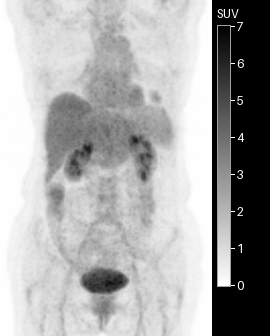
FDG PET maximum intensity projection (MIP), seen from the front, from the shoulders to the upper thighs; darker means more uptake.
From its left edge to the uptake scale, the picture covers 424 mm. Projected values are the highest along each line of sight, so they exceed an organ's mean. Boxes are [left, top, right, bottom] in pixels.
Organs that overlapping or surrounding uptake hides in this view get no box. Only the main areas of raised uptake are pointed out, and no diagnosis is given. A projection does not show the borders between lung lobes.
Heart, [82, 68, 148, 117], peak SUV 3.7 in this picture. Liver, [43, 93, 155, 185], projected value about SUV 3.3. Spleen, [127, 104, 174, 153], projected value about SUV 2.4. Left kidney, [124, 133, 157, 188], peak SUV 6.3 in this picture. Right kidney, [61, 139, 98, 183], peak SUV 6.3 in this picture. Urinary bladder, [81, 269, 128, 296], peak SUV 6.5 in this picture.